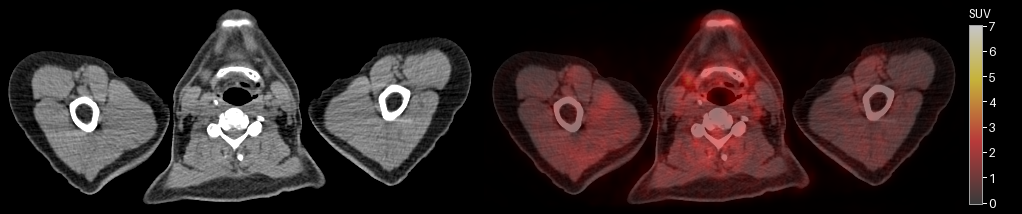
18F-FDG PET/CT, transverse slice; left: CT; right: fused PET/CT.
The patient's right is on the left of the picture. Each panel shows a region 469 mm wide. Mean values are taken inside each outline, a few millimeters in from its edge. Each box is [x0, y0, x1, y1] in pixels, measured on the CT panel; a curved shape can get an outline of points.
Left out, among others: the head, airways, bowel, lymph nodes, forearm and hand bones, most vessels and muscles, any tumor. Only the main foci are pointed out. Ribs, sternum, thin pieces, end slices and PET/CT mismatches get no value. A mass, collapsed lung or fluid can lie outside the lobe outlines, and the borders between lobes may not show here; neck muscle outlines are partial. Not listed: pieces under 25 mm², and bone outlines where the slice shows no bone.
Level of the middle cervical spine.
[{"structure": "left humerus", "location": "[379, 84, 409, 120]", "uptake": "SUVmean 0.7"}, {"structure": "right humerus", "location": "[70, 96, 98, 131]", "uptake": "SUVmean 0.9"}, {"structure": "cervical vertebrae (parts of two levels)", "location": "[225, 108, 244, 125] and outline 221,114 230,128 223,128 220,125 220,131 231,140 242,137 254,122 260,123 260,131 256,134 246,134 236,147 232,147 220,134 212,136 208,133 208,126 211,123 220,125 and [237, 117, 248, 128] and [238, 154, 242, 159]"}]